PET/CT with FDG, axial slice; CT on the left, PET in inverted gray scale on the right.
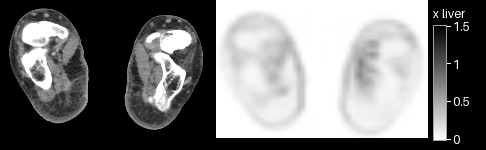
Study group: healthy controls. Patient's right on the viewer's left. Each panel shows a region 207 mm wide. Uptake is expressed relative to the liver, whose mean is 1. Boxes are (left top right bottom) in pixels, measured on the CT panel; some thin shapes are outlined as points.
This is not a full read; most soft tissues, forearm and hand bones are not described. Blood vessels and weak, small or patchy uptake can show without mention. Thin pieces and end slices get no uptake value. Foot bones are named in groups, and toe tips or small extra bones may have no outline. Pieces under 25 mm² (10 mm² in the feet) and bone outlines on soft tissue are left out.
The slice passes through the ankles or feet.
Anatomy and uptake:
Left tarsal bones: (147 30 190 110); mean uptake 0.1 times the liver's
Right tarsal bones: (21 21 67 90); mean uptake 0.1 times the liver's